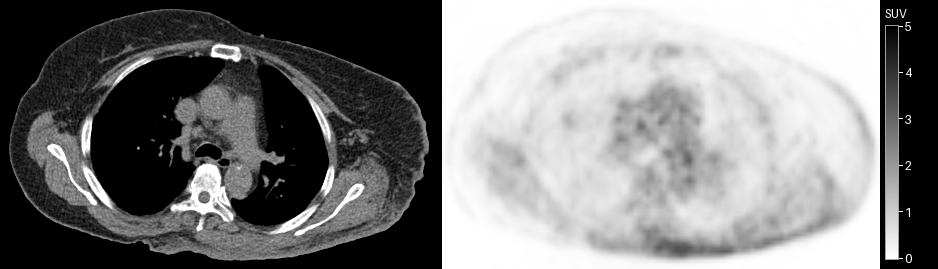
18F-FDG PET/CT, axial slice; left: CT; right: PET, darker meaning more uptake.
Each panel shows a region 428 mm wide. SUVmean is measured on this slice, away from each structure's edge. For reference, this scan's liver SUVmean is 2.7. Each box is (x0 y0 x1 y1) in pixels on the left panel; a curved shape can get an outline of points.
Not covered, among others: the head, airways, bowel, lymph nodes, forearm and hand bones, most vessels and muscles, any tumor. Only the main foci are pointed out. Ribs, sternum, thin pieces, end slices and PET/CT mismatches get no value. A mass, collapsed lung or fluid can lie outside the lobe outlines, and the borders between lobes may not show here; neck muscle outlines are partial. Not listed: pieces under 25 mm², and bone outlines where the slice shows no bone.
Thoracic level.
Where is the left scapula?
Outline 355,184 363,186 362,191 355,198 346,202 330,218 296,234 298,230 327,218.
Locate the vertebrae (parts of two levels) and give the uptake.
At (209 165 217 171) and (174 165 231 221) and (197 218 202 229); SUVmean 1.5.
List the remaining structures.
Right deep back muscles: (166 212 196 231); SUVmean 0.8
Left deep back muscles: (205 215 233 235); SUVmean 1.7
Left ribs: (311 101 330 141) and (322 167 333 195) and (219 188 232 216) and outline 312,207 315,207 315,208 313,209 313,211 312,211 310,213 310,214 309,214 307,216 307,217 306,217 304,219 304,220 303,220 301,222 301,223 299,223 297,224 296,226 294,226 293,228 288,229 287,231 282,231 281,232 272,232 271,234 271,233 269,232 273,232 274,230 276,230 278,229 280,225 282,224 284,224 285,222 290,221 291,219 293,219 295,217 295,216 298,216 300,214 300,213 305,212 306,210 311,209
Sternum: (211 44 240 60)
Aorta: (200 87 230 118) and (225 164 251 197); SUVmean 1.9, below the liver
Left upper lobe: (234 67 327 224); SUVmean 0.8, well below the liver
Right scapula: outline 51,144 61,148 74,181 91,195 95,203 92,203 72,182 65,164 48,149
Pulmonary artery: (220 98 259 167); SUVmean 2.0, below the liver
Right upper lobe: (91 58 222 214); SUVmean 0.6, well below the liver
Right ribs: (114 59 148 83) and (82 121 91 154) and outline 85,168 88,168 97,183 101,185 110,201 111,208 92,189 85,174
Left lower lobe: (232 199 254 223)